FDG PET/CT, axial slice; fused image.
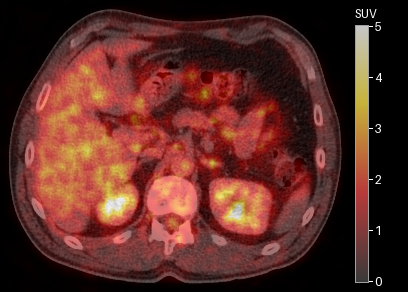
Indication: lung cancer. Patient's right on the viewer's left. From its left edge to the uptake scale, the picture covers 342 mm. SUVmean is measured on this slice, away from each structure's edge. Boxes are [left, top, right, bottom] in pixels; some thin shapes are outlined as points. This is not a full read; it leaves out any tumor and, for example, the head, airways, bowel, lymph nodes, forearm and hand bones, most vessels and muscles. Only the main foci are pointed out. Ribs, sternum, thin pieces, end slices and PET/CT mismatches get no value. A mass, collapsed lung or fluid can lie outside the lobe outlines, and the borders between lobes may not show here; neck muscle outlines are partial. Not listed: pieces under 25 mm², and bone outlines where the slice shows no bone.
Abdomen.
On this slice:
Left adrenal: [201, 158, 222, 167]
Right adrenal: [137, 158, 153, 166]
Left kidney: [209, 178, 271, 234]; mean SUV 2.5, similar to the liver
Right kidney: [95, 184, 137, 224]; mean SUV 3.6, above the liver
Liver: [34, 38, 150, 232]; mean SUV 2.2
Pancreas: [172, 108, 213, 130]; mean SUV 1.6, below the liver
Spleen: [275, 187, 308, 234]
Stomach with its contents: [135, 58, 182, 106]; mean SUV 1.4, below the liver
Aorta: [171, 155, 193, 175]; mean SUV 2.2, similar to the liver
IVC: [140, 148, 162, 157]
Portal or splenic vein: [112, 127, 148, 143] and [204, 138, 213, 150]; mean SUV 1.6, below the liver
Left paraspinal muscles: [177, 238, 250, 271]; mean SUV 0.7
Right paraspinal muscles: [100, 235, 162, 266]; mean SUV 0.8
Vertebrae (parts of two levels): [147, 176, 196, 243] and [149, 218, 160, 241] and [157, 230, 185, 254]
Right ribs: [37, 81, 49, 109] and [26, 141, 33, 163] and [32, 198, 43, 217] and [114, 232, 130, 243] and [64, 236, 82, 247]
Left ribs: [314, 104, 322, 124] and [317, 148, 323, 166] and [303, 207, 313, 224] and [214, 236, 226, 244] and [263, 244, 279, 254]
On PET there is increased uptake at [228, 203, 242, 219], in or next to the left kidney (peak above the display maximum of SUV 5). On PET there is increased uptake at [104, 196, 126, 214], in or next to the right kidney (peak above the display maximum of SUV 5).